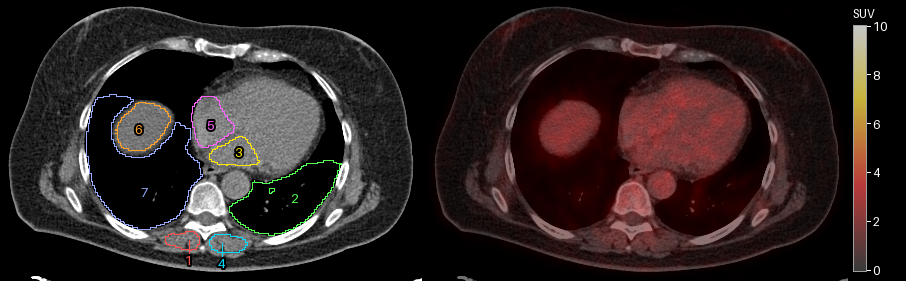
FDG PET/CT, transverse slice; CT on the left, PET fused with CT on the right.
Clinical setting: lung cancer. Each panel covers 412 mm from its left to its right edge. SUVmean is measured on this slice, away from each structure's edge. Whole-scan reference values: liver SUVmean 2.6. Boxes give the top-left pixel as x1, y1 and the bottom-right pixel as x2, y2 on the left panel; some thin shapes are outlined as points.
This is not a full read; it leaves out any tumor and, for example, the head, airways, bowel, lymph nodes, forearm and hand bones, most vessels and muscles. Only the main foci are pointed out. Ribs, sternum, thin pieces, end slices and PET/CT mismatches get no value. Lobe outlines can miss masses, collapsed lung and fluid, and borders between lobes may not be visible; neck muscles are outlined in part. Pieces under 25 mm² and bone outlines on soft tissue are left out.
Level of the lung bases and upper abdomen.
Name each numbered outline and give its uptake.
1: right deep back muscles, SUVmean 1.2
2: left lower lobe, SUVmean 0.8, well below the liver
3: left atrium, SUVmean 1.9, below the liver
4: left deep back muscles, SUVmean 1.2
5: right atrium, SUVmean 2.0, below the liver
6: liver
7: right lower lobe, SUVmean 0.7, well below the liver
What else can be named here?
Right middle lobe: x1=98 y1=49 x2=231 y2=127; SUVmean 0.5, well below the liver
Left upper lobe: x1=308 y1=100 x2=344 y2=162 and x1=263 y1=62 x2=296 y2=67; SUVmean 0.2, well below the liver
Myocardium: outline 295,89 319,103 321,124 307,153 296,164 279,172 269,172 261,168 260,163 287,159 305,141 314,121 311,103 302,98 289,98 262,121 246,125 240,132 237,125 269,100; SUVmean 1.7, below the liver
Left ventricle: x1=241 y1=99 x2=313 y2=162; SUVmean 2.0, below the liver
Right ventricle: x1=217 y1=76 x2=294 y2=124; SUVmean 1.9, below the liver
Aorta: x1=221 y1=171 x2=250 y2=199; SUVmean 2.2, below the liver
Left scapula: x1=326 y1=209 x2=341 y2=225
Right scapula: x1=66 y1=188 x2=80 y2=211
Sternum: x1=201 y1=41 x2=237 y2=57
Vertebra: x1=189 y1=182 x2=224 y2=215 and x1=185 y1=222 x2=225 y2=238; SUVmean 2.1
Right ribs: x1=104 y1=53 x2=137 y2=76 and x1=80 y1=106 x2=90 y2=128 and x1=80 y1=151 x2=88 y2=182 and x1=108 y1=216 x2=148 y2=238
Left ribs: x1=314 y1=73 x2=336 y2=101 and x1=342 y1=122 x2=350 y2=144 and x1=335 y1=162 x2=347 y2=188 and outline 315,216 316,218 307,229 294,238 277,244 263,241 288,233